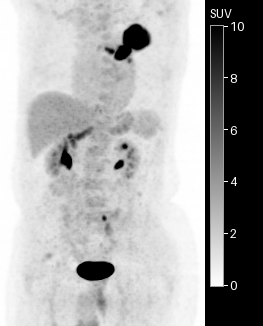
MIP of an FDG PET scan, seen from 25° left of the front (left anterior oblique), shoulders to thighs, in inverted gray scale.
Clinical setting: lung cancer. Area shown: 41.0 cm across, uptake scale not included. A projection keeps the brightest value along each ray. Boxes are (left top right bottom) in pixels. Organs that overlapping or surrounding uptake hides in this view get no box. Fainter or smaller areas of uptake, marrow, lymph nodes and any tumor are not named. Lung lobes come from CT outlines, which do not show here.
Liver, (24 93 111 158), around SUV 3.4 as projected. Spleen, (122 107 162 141), around SUV 2.4 as projected. Left kidney, (111 137 142 185), peak above the display maximum of SUV 10. Right kidney, (43 134 83 183), peak above the display maximum of SUV 10. Bladder (74 259 116 281): peak above the display maximum of SUV 10.
Increased uptake in the chest, left of the midline covers (112 22 151 63) (peak above the display maximum of SUV 10). Focal uptake in the chest, left of the midline, at (103 46 114 56): peak above the display maximum of SUV 10.
Further areas of uptake project over the abdomen or pelvis at (96 287 106 309), (103 221 110 234) and (100 214 106 222); highest among them: peak above the display maximum of SUV 10.